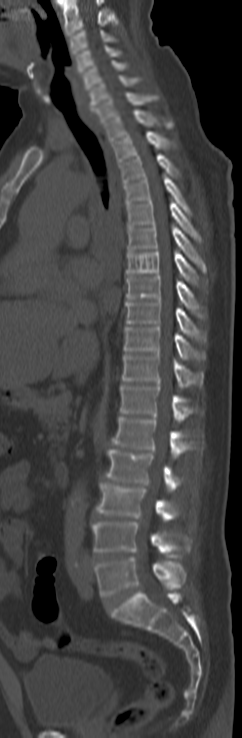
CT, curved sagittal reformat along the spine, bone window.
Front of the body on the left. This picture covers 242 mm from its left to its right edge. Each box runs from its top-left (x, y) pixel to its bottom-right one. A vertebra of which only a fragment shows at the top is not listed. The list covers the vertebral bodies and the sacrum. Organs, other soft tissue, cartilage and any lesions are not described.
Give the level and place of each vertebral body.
[{"structure": "C2", "location": "(62, 0) to (83, 35) (only partly shown)"}, {"structure": "C3", "location": "(70, 33) to (86, 52)"}, {"structure": "C4", "location": "(76, 53) to (92, 68)"}, {"structure": "C5", "location": "(84, 69) to (100, 86)"}, {"structure": "C6", "location": "(90, 86) to (106, 103)"}, {"structure": "C7", "location": "(98, 102) to (114, 118)"}, {"structure": "T1", "location": "(106, 120) to (124, 139)"}, {"structure": "T2", "location": "(113, 140) to (134, 159)"}, {"structure": "T3", "location": "(121, 160) to (142, 180)"}, {"structure": "T4", "location": "(126, 182) to (148, 200)"}, {"structure": "T5", "location": "(127, 204) to (153, 224)"}, {"structure": "T6", "location": "(129, 228) to (155, 248)"}, {"structure": "T7", "location": "(129, 252) to (158, 272)"}, {"structure": "T8", "location": "(129, 279) to (159, 299)"}, {"structure": "T9", "location": "(127, 303) to (159, 323)"}, {"structure": "T10", "location": "(124, 330) to (159, 350)"}, {"structure": "T11", "location": "(123, 357) to (158, 380)"}, {"structure": "T12", "location": "(121, 387) to (158, 413)"}, {"structure": "L1", "location": "(114, 417) to (155, 449)"}, {"structure": "L2", "location": "(110, 450) to (150, 482)"}, {"structure": "L3", "location": "(99, 483) to (142, 515)"}, {"structure": "L4", "location": "(94, 522) to (137, 551)"}, {"structure": "L5", "location": "(95, 558) to (137, 593)"}, {"structure": "sacrum and coccyx", "location": "(110, 591) to (201, 725)"}]